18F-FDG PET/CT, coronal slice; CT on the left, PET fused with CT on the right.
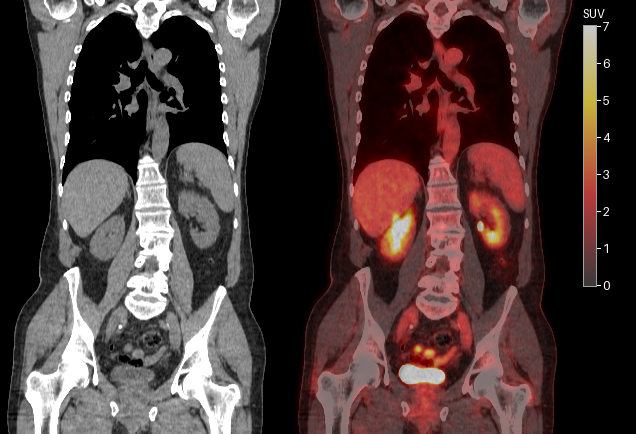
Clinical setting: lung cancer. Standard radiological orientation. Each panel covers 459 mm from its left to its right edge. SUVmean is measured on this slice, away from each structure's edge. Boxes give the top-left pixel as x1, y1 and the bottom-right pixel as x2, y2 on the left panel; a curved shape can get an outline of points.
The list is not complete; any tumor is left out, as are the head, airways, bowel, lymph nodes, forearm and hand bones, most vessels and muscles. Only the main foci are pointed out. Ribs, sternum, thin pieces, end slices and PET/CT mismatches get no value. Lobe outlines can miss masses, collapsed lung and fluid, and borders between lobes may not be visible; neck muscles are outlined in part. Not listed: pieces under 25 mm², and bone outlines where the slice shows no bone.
The plane lies in the middle of the trunk.
The left adrenal gland is at x1=179 y1=174 x2=184 y2=180. The right adrenal gland is at x1=127 y1=190 x2=129 y2=198. The urinary bladder is at x1=111 y1=367 x2=153 y2=384, peak over SUV 7, where the scale ends. Left kidney x1=177 y1=192 x2=219 y2=249: SUVmean about 3.2, above the liver. The right kidney is at x1=90 y1=216 x2=124 y2=259, SUVmean about 6.2, well above the liver. Liver, x1=63 y1=160 x2=128 y2=236, SUVmean about 2.6. Left lower lobe, x1=166 y1=77 x2=225 y2=154 and outline 161,91 166,91 168,93 168,96 166,98 167,102 173,100 181,108 177,108 176,106 170,106 164,101 161,101, SUVmean about 0.6, well below the liver. Right lower lobe, x1=62 y1=91 x2=146 y2=182, SUVmean about 0.7, well below the liver. The right middle lobe is at x1=69 y1=81 x2=117 y2=108, SUVmean about 0.5, well below the liver. The left upper lobe is at x1=151 y1=16 x2=218 y2=78, SUVmean about 0.4, well below the liver. The right upper lobe is at x1=71 y1=12 x2=141 y2=87, SUVmean about 0.4, well below the liver. Spleen, x1=175 y1=142 x2=233 y2=212, SUVmean about 2.1, below the liver. Aorta x1=151 y1=116 x2=168 y2=159 and x1=153 y1=49 x2=171 y2=73: SUVmean about 2.2, below the liver. The left iliac vein is at x1=166 y1=313 x2=179 y2=349, SUVmean about 2.4, similar to the liver. Right iliac vein x1=105 y1=307 x2=125 y2=338: SUVmean about 2.4, similar to the liver. Pulmonary artery x1=165 y1=77 x2=182 y2=97 and x1=121 y1=83 x2=129 y2=89: SUVmean about 2.0, below the liver. Left gluteus medius, x1=216 y1=297 x2=248 y2=379, SUVmean about 0.7. The right gluteus medius is at x1=24 y1=279 x2=66 y2=373, SUVmean about 0.7. Left gluteus minimus, x1=207 y1=330 x2=227 y2=380, SUVmean about 1.0. Right gluteus minimus, outline 66,309 70,311 72,316 70,336 61,354 53,363 37,372 39,365 51,354 62,335, SUVmean about 0.9. Left iliopsoas, outline 175,228 190,272 191,285 188,314 192,315 206,300 209,300 211,304 210,312 206,319 195,335 190,338 186,338 183,333 182,316 175,303 173,292 172,260 174,250 171,242, SUVmean about 0.5. The left psoas is at x1=171 y1=218 x2=174 y2=226. Right iliopsoas outline 132,218 134,220 134,243 122,287 118,298 107,309 97,328 93,331 80,314 79,293 85,295 94,304 101,304 104,301 110,265 124,241: SUVmean about 0.6. The left ilium and acetabulum are at outline 219,286 223,286 225,290 224,296 206,337 206,354 210,365 210,375 207,377 205,375 191,375 187,379 180,379 178,384 184,388 187,398 183,398 177,393 172,394 172,383 182,363 185,346 210,317, SUVmean about 1.0. Left inferior pubic (ischiopubic) ramus: x1=149 y1=406 x2=156 y2=421. Right ilium and acetabulum outline 73,267 78,269 76,306 92,334 92,354 97,378 96,384 93,384 92,374 82,364 76,361 65,361 62,357 74,324 73,306 69,294 68,281 64,274: SUVmean about 0.8. The right inferior pubic (ischiopubic) ramus is at x1=110 y1=401 x2=117 y2=415. Sacrum x1=124 y1=295 x2=164 y2=319: SUVmean about 1.4. Left clavicle: x1=199 y1=0 x2=209 y2=6. The right clavicle is at x1=95 y1=0 x2=103 y2=6. Left femur x1=183 y1=371 x2=239 y2=433: SUVmean about 0.5. Right femur, x1=26 y1=358 x2=87 y2=433, SUVmean about 0.4. The left humerus is at x1=227 y1=0 x2=257 y2=24, SUVmean about 0.2. Right humerus x1=44 y1=0 x2=75 y2=20: SUVmean about 0.2. The left scapula is at x1=226 y1=14 x2=245 y2=39 and x1=207 y1=0 x2=215 y2=10, SUVmean about 0.8. Right scapula at x1=85 y1=0 x2=93 y2=4 and x1=62 y1=18 x2=69 y2=22. Vertebrae (parts of 10 levels) x1=135 y1=0 x2=170 y2=10 and x1=134 y1=7 x2=164 y2=31 and x1=140 y1=30 x2=151 y2=38 and x1=140 y1=156 x2=151 y2=162 and x1=136 y1=163 x2=162 y2=183 and x1=135 y1=186 x2=168 y2=208 and x1=136 y1=211 x2=171 y2=233 and x1=140 y1=234 x2=171 y2=254 and x1=135 y1=257 x2=144 y2=266 and x1=153 y1=257 x2=168 y2=278 and x1=127 y1=276 x2=167 y2=299: SUVmean about 1.6. Right ribs at x1=117 y1=4 x2=131 y2=13 and x1=87 y1=18 x2=101 y2=31 and x1=74 y1=46 x2=80 y2=53 and x1=69 y1=61 x2=74 y2=71 and x1=67 y1=77 x2=72 y2=85 and x1=65 y1=91 x2=69 y2=101 and x1=65 y1=112 x2=70 y2=122 and x1=65 y1=134 x2=68 y2=145 and x1=60 y1=156 x2=64 y2=168 and x1=58 y1=184 x2=61 y2=196 and x1=63 y1=220 x2=65 y2=229. Left ribs: x1=163 y1=11 x2=179 y2=18 and x1=197 y1=21 x2=211 y2=32 and x1=215 y1=46 x2=221 y2=53 and x1=219 y1=63 x2=224 y2=71 and x1=219 y1=79 x2=224 y2=85 and x1=221 y1=95 x2=226 y2=103 and x1=222 y1=112 x2=226 y2=124 and x1=223 y1=134 x2=228 y2=145 and x1=229 y1=156 x2=233 y2=168 and x1=234 y1=184 x2=237 y2=194 and x1=234 y1=220 x2=236 y2=227.
Increased uptake in or close to the left kidney lies at x1=186 y1=221 x2=192 y2=231, x1=195 y1=228 x2=208 y2=243 and x1=202 y1=209 x2=207 y2=220; highest among them: peak over SUV 7, where the scale ends. Increased uptake in or close to the right kidney lies at x1=94 y1=211 x2=120 y2=254; peak over SUV 7, where the scale ends.
There is increased uptake outside the named organs at x1=134 y1=350 x2=141 y2=354 and x1=124 y1=346 x2=128 y2=350 (brightest of these: peak SUV 5.4 in this picture).